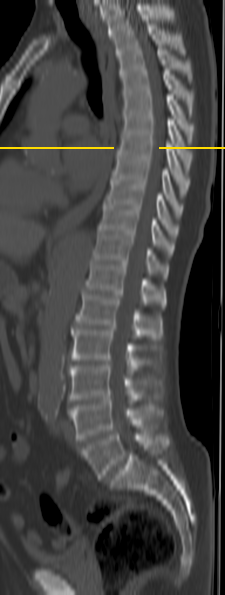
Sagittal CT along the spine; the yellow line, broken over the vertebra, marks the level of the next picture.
The line runs through the body of T7.
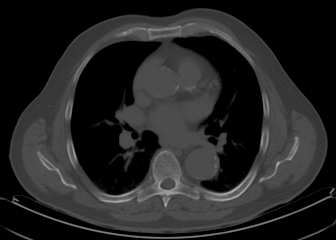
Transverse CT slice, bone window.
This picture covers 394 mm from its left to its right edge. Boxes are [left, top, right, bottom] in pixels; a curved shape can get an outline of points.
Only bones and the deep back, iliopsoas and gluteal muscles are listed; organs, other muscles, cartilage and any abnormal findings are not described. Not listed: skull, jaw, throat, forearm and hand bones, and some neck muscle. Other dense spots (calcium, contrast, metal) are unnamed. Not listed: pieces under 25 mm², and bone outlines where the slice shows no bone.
The part of T6 is at [162, 196, 169, 206]. T7 vertebra: [137, 151, 198, 201]. Left 4th rib: [230, 38, 253, 65]. Left 5th rib: [263, 95, 268, 116]. Left 6th rib: [260, 130, 268, 152]. The left 7th rib is at outline 252,171 255,175 243,192 221,201 199,195 182,180 184,177 193,186 220,194 236,188. Right 4th rib: [73, 54, 91, 82]. The right 5th rib is at [65, 100, 72, 120]. The right 6th rib is at [67, 140, 77, 168]. The right 7th rib is at [97, 186, 147, 202]. Sternum: [147, 26, 181, 39]. Left scapula: outline 296,138 298,138 298,146 293,156 290,159 282,161 272,176 260,181 261,178 270,175 274,171 276,164 289,154. Right scapula: outline 39,152 58,169 63,179 74,185 75,188 64,184 56,171 47,168 39,159. Left deep back muscles at [170, 196, 205, 212]. Right deep back muscles at [129, 197, 161, 214].